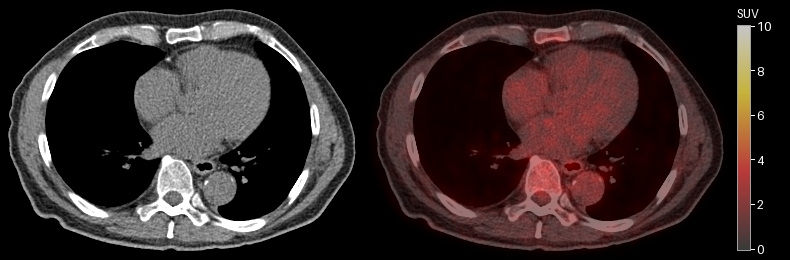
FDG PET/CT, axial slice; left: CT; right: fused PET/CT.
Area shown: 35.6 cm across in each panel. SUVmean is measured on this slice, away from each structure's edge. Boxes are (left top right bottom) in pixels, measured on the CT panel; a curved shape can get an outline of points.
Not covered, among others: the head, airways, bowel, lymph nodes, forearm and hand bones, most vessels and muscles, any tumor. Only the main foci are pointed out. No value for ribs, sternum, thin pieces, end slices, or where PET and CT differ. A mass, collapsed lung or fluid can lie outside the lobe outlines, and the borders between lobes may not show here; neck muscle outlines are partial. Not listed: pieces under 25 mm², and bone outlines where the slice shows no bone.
Chest.
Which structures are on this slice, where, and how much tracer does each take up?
Left lower lobe, (219 120 311 219), SUVmean 0.7. Right lower lobe, (47 119 158 206), SUVmean 0.7. Right middle lobe (47 42 163 133): SUVmean 0.5. The left upper lobe is at (256 42 309 132), SUVmean 0.5. Myocardium, outline 241,57 252,57 266,65 271,74 271,104 266,116 252,132 243,138 230,139 225,136 225,131 241,125 258,109 262,95 258,71 250,65 242,65 218,89 201,89 201,85 222,66, SUVmean 1.2. Left atrium (155 111 223 155): SUVmean 2.0. Right atrium, (135 66 178 121), SUVmean 1.9. Left ventricle, (193 66 261 132), SUVmean 1.8. The right ventricle is at (171 46 243 87), SUVmean 1.6. Aorta (204 171 235 204): SUVmean 2.1. Left deep back muscles (176 217 218 239): SUVmean 0.9. Right deep back muscles, (122 214 166 235), SUVmean 1.0. Sternum: (166 27 201 43). Vertebrae (parts of two levels) (138 160 204 224) and (167 220 174 236): SUVmean 2.6. The right ribs are at (73 36 98 53) and (42 74 55 101) and (39 136 50 167) and (70 194 109 216). The left ribs are at (267 37 301 72) and (310 105 318 135) and (288 171 306 204) and (192 194 203 208) and (203 212 209 220) and (213 216 263 230).